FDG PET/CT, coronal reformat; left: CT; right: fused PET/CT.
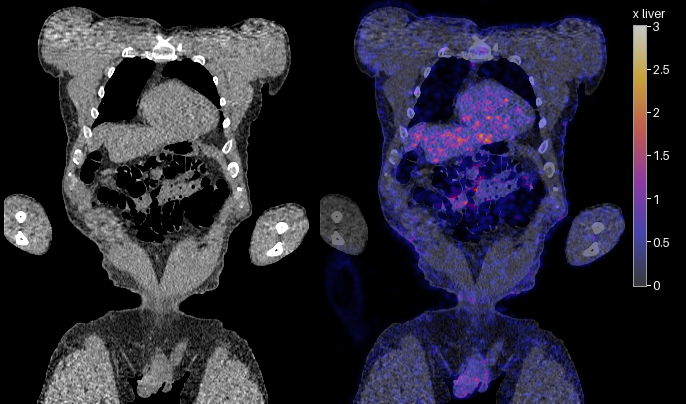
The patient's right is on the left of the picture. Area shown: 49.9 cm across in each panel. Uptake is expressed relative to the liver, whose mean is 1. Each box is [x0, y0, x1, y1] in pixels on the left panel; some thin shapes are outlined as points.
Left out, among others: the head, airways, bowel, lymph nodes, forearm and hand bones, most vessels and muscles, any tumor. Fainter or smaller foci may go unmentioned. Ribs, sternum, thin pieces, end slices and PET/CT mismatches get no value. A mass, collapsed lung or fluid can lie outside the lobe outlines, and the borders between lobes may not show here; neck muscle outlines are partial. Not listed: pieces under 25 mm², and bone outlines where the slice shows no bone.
The plane lies in the front part of the trunk.
Structures:
Liver: [85, 124, 182, 163]; here 0.9 times the whole liver's mean
Right middle lobe: [93, 83, 142, 126]; mean uptake 0.2 times the liver's
Left upper lobe: [163, 60, 220, 109]; mean uptake 0.1 times the liver's
Right upper lobe: [108, 57, 153, 85]; mean uptake 0.1 times the liver's
Stomach: [161, 141, 198, 157]; mean uptake 0.2 times the liver's; within 1 cm of its outline or inside it: peak uptake 2.1 times the liver's mean
Myocardium: [183, 94, 217, 132]; mean uptake 0.6 times the liver's
Left ventricle: [194, 102, 213, 128]; mean uptake 0.7 times the liver's
Right ventricle: [141, 79, 196, 137]; mean uptake 0.8 times the liver's
Sternum: [151, 37, 180, 59]
Right ribs: [122, 48, 130, 55] and [108, 67, 112, 77] and [97, 86, 103, 97] and [91, 108, 96, 118] and [83, 126, 90, 137]
Left ribs: [194, 56, 204, 63] and [213, 76, 217, 84] and [220, 98, 225, 104] and [223, 119, 229, 126] and [223, 139, 231, 151] and [229, 162, 238, 175]